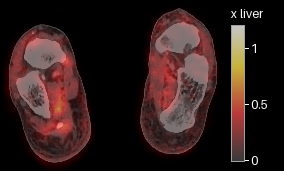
18F-FDG PET/CT, axial view; PET fused with CT.
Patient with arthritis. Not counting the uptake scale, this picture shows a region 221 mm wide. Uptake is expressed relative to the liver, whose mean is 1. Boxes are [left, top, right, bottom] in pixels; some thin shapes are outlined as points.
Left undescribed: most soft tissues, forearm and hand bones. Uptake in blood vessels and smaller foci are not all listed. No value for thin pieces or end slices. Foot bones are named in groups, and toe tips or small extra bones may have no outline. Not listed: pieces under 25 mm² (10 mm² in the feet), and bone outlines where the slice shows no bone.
The slice passes through the ankles or feet.
[{"structure": "left tarsal bones", "location": "[156, 20, 208, 132]", "uptake": "mean uptake 0.1 times the liver's"}, {"structure": "right tarsal bones", "location": "[17, 33, 65, 118] and [58, 124, 62, 126]", "uptake": "mean uptake 0.1 times the liver's"}]